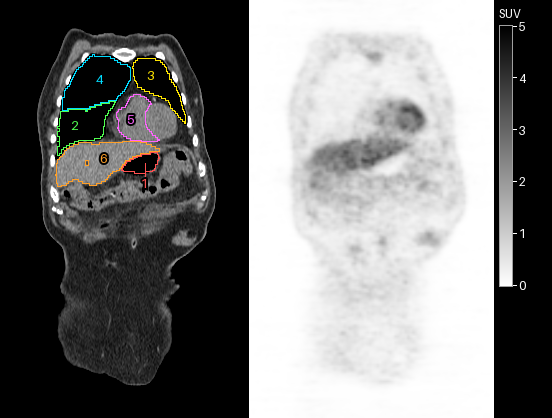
PET/CT with FDG, coronal view; left: CT; right: PET, darker meaning more uptake.
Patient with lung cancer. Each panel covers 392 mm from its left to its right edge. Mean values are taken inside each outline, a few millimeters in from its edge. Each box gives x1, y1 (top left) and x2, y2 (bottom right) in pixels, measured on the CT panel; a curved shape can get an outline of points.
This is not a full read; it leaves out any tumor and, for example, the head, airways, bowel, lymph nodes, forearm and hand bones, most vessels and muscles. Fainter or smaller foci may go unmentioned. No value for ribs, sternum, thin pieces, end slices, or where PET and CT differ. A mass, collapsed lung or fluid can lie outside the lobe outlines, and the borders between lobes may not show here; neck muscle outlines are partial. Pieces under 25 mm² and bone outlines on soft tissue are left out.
The plane lies in the front part of the trunk.
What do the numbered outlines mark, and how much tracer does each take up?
1: stomach, SUVmean 0.6, well below the liver
2: right middle lobe, SUVmean 0.4, well below the liver
3: left upper lobe, SUVmean 0.3, well below the liver
4: right upper lobe, SUVmean 0.3, well below the liver
5: right ventricle, SUVmean 1.5, below the liver
6: liver, SUVmean 2.3
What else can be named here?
Myocardium: x1=146 y1=103 x2=176 y2=138; SUVmean 2.5, similar to the liver
Left ventricle: x1=153 y1=109 x2=173 y2=134; SUVmean 2.5, similar to the liver
Sternum: x1=114 y1=49 x2=134 y2=61
Right ribs: x1=82 y1=52 x2=88 y2=61 and x1=66 y1=77 x2=70 y2=83 and x1=57 y1=96 x2=61 y2=106 and x1=54 y1=118 x2=56 y2=126 and x1=51 y1=135 x2=55 y2=141 and x1=51 y1=156 x2=54 y2=166 and x1=50 y1=186 x2=56 y2=200
Left ribs: x1=156 y1=52 x2=163 y2=59 and x1=172 y1=73 x2=176 y2=81 and x1=181 y1=94 x2=185 y2=104 and x1=186 y1=116 x2=190 y2=126 and x1=192 y1=135 x2=197 y2=145 and x1=199 y1=163 x2=204 y2=175